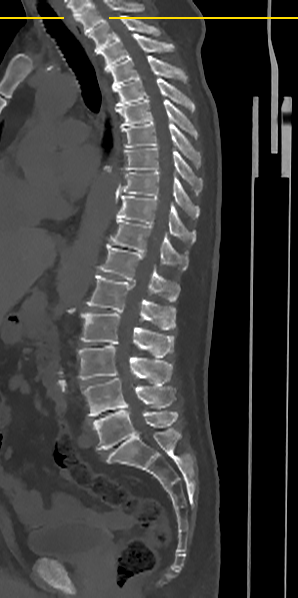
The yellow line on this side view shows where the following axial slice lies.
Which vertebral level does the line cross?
The line crosses the T1 vertebral body.
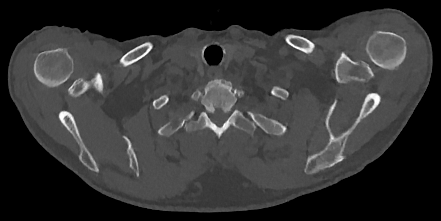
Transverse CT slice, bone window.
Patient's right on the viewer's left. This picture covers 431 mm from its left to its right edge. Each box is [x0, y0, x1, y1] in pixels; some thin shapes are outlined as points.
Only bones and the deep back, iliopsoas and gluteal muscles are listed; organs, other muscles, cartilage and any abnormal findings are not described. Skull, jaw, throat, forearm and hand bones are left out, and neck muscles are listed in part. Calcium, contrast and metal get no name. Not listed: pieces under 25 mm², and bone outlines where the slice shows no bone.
T1 at [201, 82, 237, 112]. The part of T2 is at [185, 110, 254, 139]. The left rib 1 is at [271, 87, 289, 98]. Left rib 2: [242, 109, 287, 135]. The right rib 1 is at [151, 94, 167, 109]. Right rib 2 at outline 196,110 199,111 195,117 186,120 169,135 156,133 156,130 161,126. Left clavicle at [280, 32, 313, 51]. The right clavicle is at [122, 38, 156, 65]. Left humerus at [365, 24, 410, 71]. Right humerus at [31, 43, 75, 89]. Left scapula at outline 365,92 376,93 379,103 354,127 339,160 325,171 308,172 311,159 328,148 334,135 328,124 335,104 342,99 342,120 350,122 357,115 and [335, 44, 376, 92]. The right scapula is at [65, 63, 105, 100] and outline 65,110 75,113 82,140 92,150 101,174 88,171 83,164 82,145 60,121 59,113 and [120, 138, 136, 174]. Left paraspinal muscles at [224, 130, 255, 161]. Right paraspinal muscles at [181, 131, 214, 164].